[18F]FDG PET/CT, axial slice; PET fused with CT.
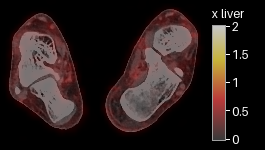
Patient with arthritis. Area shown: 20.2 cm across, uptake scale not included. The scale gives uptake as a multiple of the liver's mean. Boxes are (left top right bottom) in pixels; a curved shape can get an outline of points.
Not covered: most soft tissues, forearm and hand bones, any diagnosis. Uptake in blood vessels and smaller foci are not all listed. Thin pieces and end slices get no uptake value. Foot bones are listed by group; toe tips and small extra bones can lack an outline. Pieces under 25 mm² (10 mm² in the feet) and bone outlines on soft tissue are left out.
The slice passes through the ankles or feet.
Structures:
Right fibula: (15 85 19 91)
Left tarsal bones: (121 23 191 121); mean uptake 0.1 times the liver's
Right tarsal bones: (20 31 74 121); mean uptake 0.1 times the liver's